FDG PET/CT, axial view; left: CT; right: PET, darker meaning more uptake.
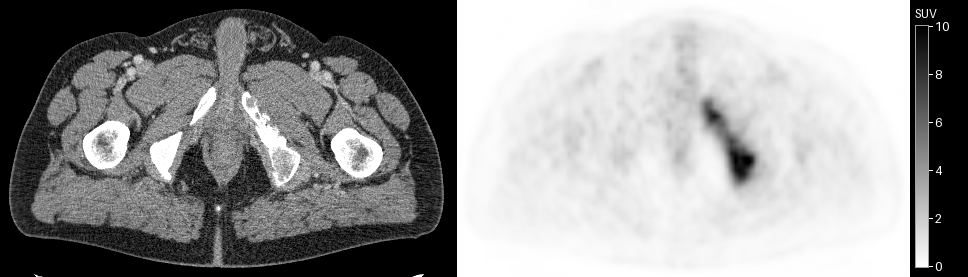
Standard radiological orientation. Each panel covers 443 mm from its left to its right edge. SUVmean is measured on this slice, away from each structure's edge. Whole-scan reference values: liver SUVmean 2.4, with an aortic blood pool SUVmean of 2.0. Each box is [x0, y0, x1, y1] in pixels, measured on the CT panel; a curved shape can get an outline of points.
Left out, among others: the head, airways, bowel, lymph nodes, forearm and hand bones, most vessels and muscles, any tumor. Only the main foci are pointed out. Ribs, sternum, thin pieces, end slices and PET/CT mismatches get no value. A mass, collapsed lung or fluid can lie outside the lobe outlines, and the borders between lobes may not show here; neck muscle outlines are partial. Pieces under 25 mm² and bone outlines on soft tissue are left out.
Pelvic level.
[{"structure": "left gluteus maximus", "location": "[237, 176, 412, 240]", "uptake": "mean SUV 0.8"}, {"structure": "right gluteus maximus", "location": "[44, 171, 198, 240]", "uptake": "mean SUV 0.7"}, {"structure": "left iliopsoas muscle", "location": "[333, 105, 350, 127]", "uptake": "mean SUV 1.1"}, {"structure": "right iliopsoas muscle", "location": "[110, 94, 127, 118]", "uptake": "mean SUV 0.8"}, {"structure": "left ischiopubic ramus and ischium", "location": "outline 243,92 248,92 256,101 257,109 265,116 265,123 300,156 296,172 285,185 278,186 275,181 269,150 261,142 254,121 243,106", "uptake": "overlapped by the focus"}, {"structure": "right ischium", "location": "[149, 133, 181, 180]", "uptake": "mean SUV 1.7"}, {"structure": "right ischiopubic ramus", "location": "[191, 87, 214, 123]"}, {"structure": "left femur", "location": "[330, 128, 382, 177]", "uptake": "mean SUV 1.2"}, {"structure": "right femur", "location": "[83, 121, 129, 169]", "uptake": "mean SUV 1.4"}]
Increased uptake in the left pelvic bone covers [245, 99, 299, 185] (peak above the display maximum of SUV 10).